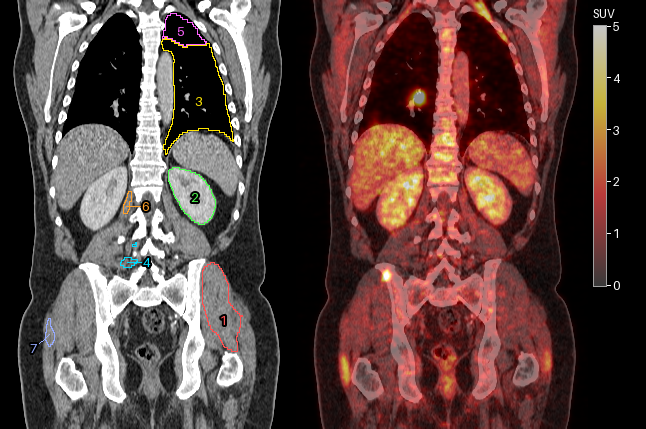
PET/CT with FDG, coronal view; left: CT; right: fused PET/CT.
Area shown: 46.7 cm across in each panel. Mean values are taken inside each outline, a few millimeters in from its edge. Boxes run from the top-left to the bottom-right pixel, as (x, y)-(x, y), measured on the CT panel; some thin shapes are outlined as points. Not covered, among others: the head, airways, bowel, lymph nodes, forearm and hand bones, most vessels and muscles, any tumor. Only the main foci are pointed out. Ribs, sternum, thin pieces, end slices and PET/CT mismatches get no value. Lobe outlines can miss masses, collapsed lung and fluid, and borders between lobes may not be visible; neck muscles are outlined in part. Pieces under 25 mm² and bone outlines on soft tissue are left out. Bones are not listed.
The plane lies in the back part of the trunk.
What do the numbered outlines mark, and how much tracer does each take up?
1: left gluteus medius, mean SUV 0.9
2: left kidney, mean SUV 3.0
3: lower lobe of the left lung, mean SUV 0.6
4: right paraspinal muscles
5: upper lobe of the left lung, mean SUV 0.5
6: right psoas muscle
7: right gluteus maximus, mean SUV 1.1
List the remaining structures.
Right kidney: (80, 165)-(126, 229); mean SUV 3.0
Liver: (55, 124)-(128, 209); mean SUV 2.5
Lower lobe of the right lung: (62, 67)-(140, 151); mean SUV 0.5
Upper lobe of the right lung: (76, 13)-(140, 89); mean SUV 0.6
Spleen: (172, 133)-(237, 196); mean SUV 2.0
Aorta: (156, 52)-(173, 125); mean SUV 1.6
Left paraspinal muscles: (161, 260)-(170, 263)
Left gluteus maximus: (238, 317)-(253, 359) and (222, 401)-(237, 428); mean SUV 0.9
Right gluteus medius: (51, 268)-(90, 361); mean SUV 1.0
Left gluteus minimus: (207, 333)-(215, 342)
Right gluteus minimus: (79, 348)-(86, 353)
Left psoas muscle: (163, 193)-(178, 222)
Increased uptake in or close to the left kidney lies at (176, 176)-(184, 183), (184, 191)-(198, 203) and (190, 178)-(192, 183); brightest of these: peak above the display maximum of SUV 5. Increased uptake in or close to the right kidney lies at (107, 180)-(117, 190), (112, 197)-(115, 205) and (115, 176)-(121, 183); brightest of these: peak above the display maximum of SUV 5.
Focal uptake in the right lung field, in or next to the lower lobe of the right lung, at (116, 90)-(128, 104): peak above the display maximum of SUV 5. There is a focus of increased uptake in the right iliac bone (peak above the display maximum of SUV 5), at (87, 272)-(92, 280). Focal uptake in the spine, at (146, 137)-(156, 143): SUV up to 4.8 here. Focal uptake in the lower neck, left of the midline, next to the upper lobe of the left lung, at (180, 4)-(192, 20): SUV up to 4.4 here.